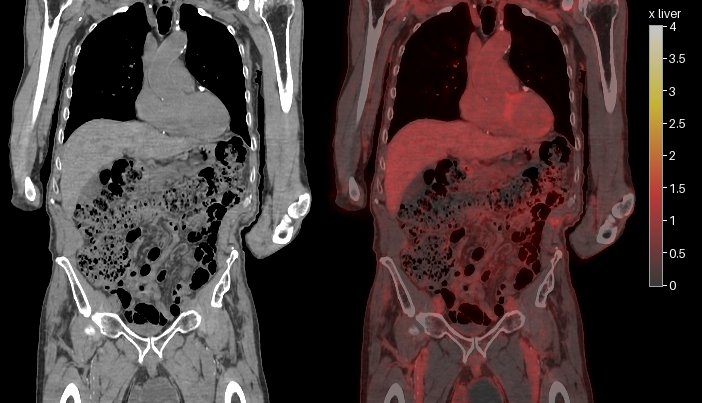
PET/CT with FDG, coronal slice; CT on the left, PET fused with CT on the right.
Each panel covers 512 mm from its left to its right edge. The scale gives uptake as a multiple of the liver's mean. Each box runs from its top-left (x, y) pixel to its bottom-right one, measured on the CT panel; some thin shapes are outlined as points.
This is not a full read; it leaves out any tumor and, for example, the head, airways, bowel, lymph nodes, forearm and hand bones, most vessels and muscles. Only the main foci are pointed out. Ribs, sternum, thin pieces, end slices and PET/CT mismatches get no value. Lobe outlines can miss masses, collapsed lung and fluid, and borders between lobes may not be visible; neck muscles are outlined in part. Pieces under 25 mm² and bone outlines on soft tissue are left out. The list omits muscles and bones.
The plane lies in the middle of the trunk.
Structures:
- Bladder: (131, 325) to (160, 335); up to 0.6 x liver
- Gallbladder: (78, 176) to (100, 204); about 0.3 x liver
- Liver: outline (94, 120) (138, 123) (155, 130) (165, 138) (194, 141) (195, 144) (188, 147) (183, 153) (158, 160) (151, 157) (149, 159) (133, 157) (132, 148) (123, 150) (120, 159) (113, 160) (108, 168) (102, 168) (97, 175) (92, 176) (85, 183) (79, 192) (73, 213) (68, 217) (62, 207) (60, 190) (64, 145) (75, 130); mean uptake on this slice 1.0 times the whole liver's mean
- Lower lobe of the left lung: (240, 135) to (249, 144)
- Lower lobe of the right lung: (64, 110) to (99, 141); about 0.1 x liver
- Middle lobe of the right lung: (70, 78) to (140, 121); about 0.1 x liver
- Upper lobe of the left lung: (180, 6) to (246, 135); about 0.1 x liver
- Upper lobe of the right lung: (74, 4) to (148, 81); about 0.1 x liver
- Pancreas: (140, 166) to (177, 191); about 0.7 x liver
- Stomach with its contents: (175, 144) to (215, 175); about 0.5 x liver
- Heart muscle: outline (193, 91) (214, 92) (227, 106) (229, 113) (227, 128) (215, 138) (199, 138) (197, 135) (187, 132) (178, 119) (175, 107) (181, 106) (185, 102) (187, 92); about 1.0 x liver
- Right atrium: (134, 85) to (168, 128); about 0.9 x liver
- Left ventricle: (190, 97) to (224, 132) and (176, 97) to (184, 105); about 0.9 x liver
- Right ventricle: (163, 106) to (186, 135); about 0.9 x liver
- Aorta: (148, 35) to (186, 100); about 0.9 x liver
- Left iliac artery: (183, 296) to (190, 302)
- Right iliac artery: (110, 295) to (117, 301)
- Left external iliac or femoral vein: (181, 302) to (188, 311)
- Right iliac or femoral vein: (112, 302) to (119, 313)
- Portal or splenic vein: (128, 149) to (132, 151)
- Pulmonary artery: (169, 62) to (193, 91); about 0.9 x liver